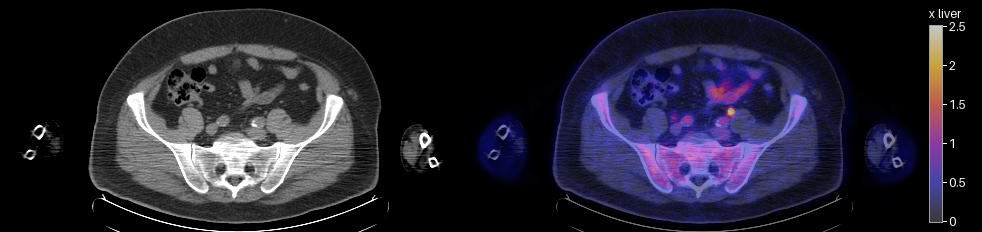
PET/CT with FDG, axial view; left: CT; right: fused PET/CT.
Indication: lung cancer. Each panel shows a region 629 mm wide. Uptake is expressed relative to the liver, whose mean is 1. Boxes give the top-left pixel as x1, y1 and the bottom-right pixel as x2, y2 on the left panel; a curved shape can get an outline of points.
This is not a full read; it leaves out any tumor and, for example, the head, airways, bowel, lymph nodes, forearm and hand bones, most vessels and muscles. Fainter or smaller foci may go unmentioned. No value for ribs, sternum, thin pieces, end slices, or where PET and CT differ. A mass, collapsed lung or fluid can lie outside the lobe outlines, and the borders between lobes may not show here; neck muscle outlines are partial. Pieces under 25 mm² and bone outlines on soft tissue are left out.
Pelvis.
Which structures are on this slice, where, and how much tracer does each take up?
| Structure | Location | Uptake |
|---|---|---|
| left iliac artery | x1=251 y1=117 x2=264 y2=126 | - |
| right iliac artery | x1=216 y1=115 x2=228 y2=125 | - |
| left iliac vein | x1=246 y1=128 x2=265 y2=139 | - |
| right iliac vein | x1=206 y1=123 x2=216 y2=135 | - |
| left paraspinal muscles | x1=239 y1=188 x2=259 y2=200 | about 0.4 x liver |
| right paraspinal muscles | x1=209 y1=187 x2=229 y2=201 | about 0.4 x liver |
| left gluteus maximus | outline 341,162 346,162 346,168 328,184 286,200 281,201 275,198 282,189 296,179 | about 0.2 x liver |
| right gluteus maximus | outline 121,159 173,178 189,191 191,199 183,199 143,183 125,168 | about 0.3 x liver |
| left gluteus medius | x1=290 y1=113 x2=351 y2=174 | about 0.3 x liver |
| right gluteus medius | x1=117 y1=116 x2=178 y2=173 | about 0.3 x liver |
| right gluteus minimus | x1=130 y1=114 x2=148 y2=136 | - |
| left iliopsoas muscle | x1=265 y1=105 x2=325 y2=142 | about 0.3 x liver |
| right iliopsoas muscle | x1=146 y1=109 x2=202 y2=142 | about 0.4 x liver |
| left iliac bone | outline 329,95 339,97 342,103 331,124 324,132 301,148 293,158 282,181 272,191 263,191 261,186 280,156 280,144 297,144 311,137 324,122 | about 0.8 x liver |
| right iliac bone | outline 136,93 142,93 145,119 154,131 171,143 190,145 191,161 207,187 206,191 199,192 192,188 187,183 174,153 139,124 127,101 129,96 | about 0.9 x liver |
| sacrum | x1=192 y1=140 x2=279 y2=197 | about 0.9 x liver |
There is also increased uptake at x1=264 y1=108 x2=269 y2=114 (peak above the display maximum of 2.5 x liver), outside the named organs.